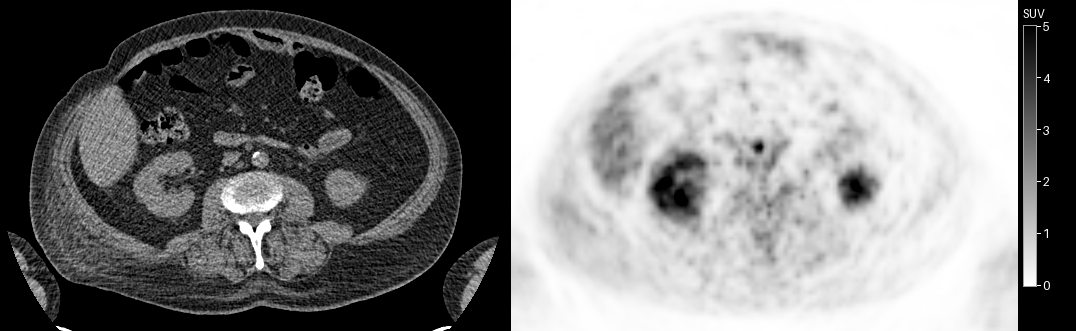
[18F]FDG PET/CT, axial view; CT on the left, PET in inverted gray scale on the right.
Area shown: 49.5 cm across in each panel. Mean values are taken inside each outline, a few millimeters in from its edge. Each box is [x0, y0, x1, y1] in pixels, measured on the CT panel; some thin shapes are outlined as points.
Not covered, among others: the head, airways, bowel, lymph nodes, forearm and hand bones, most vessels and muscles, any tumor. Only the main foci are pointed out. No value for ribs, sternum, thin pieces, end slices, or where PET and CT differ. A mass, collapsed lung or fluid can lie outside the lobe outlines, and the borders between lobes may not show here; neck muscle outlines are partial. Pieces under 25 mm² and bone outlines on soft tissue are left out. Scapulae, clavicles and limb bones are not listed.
Abdomen.
[{"structure": "left kidney", "location": "[326, 169, 365, 206]", "uptake": "mean SUV 4.2"}, {"structure": "right kidney", "location": "[133, 152, 194, 216]", "uptake": "mean SUV 4.1"}, {"structure": "liver", "location": "[79, 86, 137, 186]", "uptake": "mean SUV 2.1"}, {"structure": "aorta", "location": "[252, 150, 268, 168]", "uptake": "mean SUV 2.5"}, {"structure": "IVC", "location": "[222, 152, 238, 165]"}, {"structure": "left paraspinal muscles", "location": "[266, 229, 323, 277]", "uptake": "mean SUV 1.0"}, {"structure": "right paraspinal muscles", "location": "[189, 235, 252, 279]", "uptake": "mean SUV 0.9"}, {"structure": "left psoas muscle", "location": "[284, 178, 312, 217]", "uptake": "mean SUV 1.1"}, {"structure": "right psoas muscle", "location": "[201, 183, 221, 226]", "uptake": "mean SUV 0.8"}, {"structure": "vertebra", "location": "[224, 194, 279, 213] and outline 263,222 269,222 270,230 262,234 259,242 262,267 257,268 257,255 253,243 246,233 240,231 240,223 246,223 255,232"}]
Increased uptake in or close to the left kidney lies at [333, 176, 355, 199]; peak above the display maximum of SUV 5. On PET there is increased uptake at [141, 159, 181, 209], in or next to the right kidney (peak above the display maximum of SUV 5).